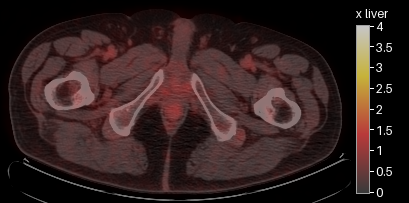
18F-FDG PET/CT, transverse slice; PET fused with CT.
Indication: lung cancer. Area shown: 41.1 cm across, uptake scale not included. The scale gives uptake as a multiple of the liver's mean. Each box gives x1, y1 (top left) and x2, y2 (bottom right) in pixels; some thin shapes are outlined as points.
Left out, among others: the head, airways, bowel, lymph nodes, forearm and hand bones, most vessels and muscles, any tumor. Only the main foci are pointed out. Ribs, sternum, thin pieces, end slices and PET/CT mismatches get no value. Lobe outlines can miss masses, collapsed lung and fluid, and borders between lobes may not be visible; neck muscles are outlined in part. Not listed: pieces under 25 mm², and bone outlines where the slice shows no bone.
Pelvis.
Structures:
- Left gluteus maximus: x1=190 y1=139 x2=296 y2=177; about 0.2 x liver
- Right gluteus maximus: x1=42 y1=120 x2=145 y2=172; about 0.3 x liver
- Left iliopsoas muscle: x1=258 y1=75 x2=276 y2=91; about 0.3 x liver
- Right iliopsoas muscle: x1=78 y1=59 x2=97 y2=79; about 0.4 x liver
- Left ischiopubic ramus and ischium: outline 193,74 200,80 210,101 236,122 235,133 229,139 217,139 211,121 190,84; about 0.4 x liver
- Right ischiopubic ramus and ischium: outline 159,70 163,73 162,81 135,115 128,134 118,134 110,124 111,110 134,100; about 0.4 x liver
- Left femur: x1=255 y1=88 x2=300 y2=128; about 0.3 x liver
- Right femur: x1=44 y1=71 x2=93 y2=110; about 0.4 x liver